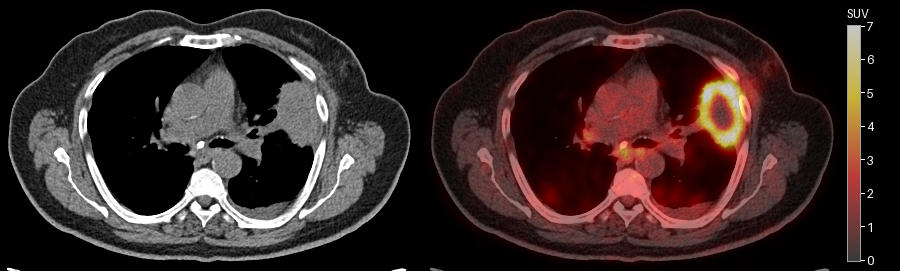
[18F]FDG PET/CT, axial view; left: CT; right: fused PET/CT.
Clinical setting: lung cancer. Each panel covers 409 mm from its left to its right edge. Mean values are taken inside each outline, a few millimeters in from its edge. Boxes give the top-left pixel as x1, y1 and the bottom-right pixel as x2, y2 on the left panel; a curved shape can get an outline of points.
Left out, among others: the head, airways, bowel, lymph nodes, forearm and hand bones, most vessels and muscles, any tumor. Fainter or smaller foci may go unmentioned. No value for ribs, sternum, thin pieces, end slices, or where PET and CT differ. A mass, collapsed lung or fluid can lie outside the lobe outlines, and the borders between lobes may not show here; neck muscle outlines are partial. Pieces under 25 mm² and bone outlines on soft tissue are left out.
Thoracic level.
[{"structure": "left lower lobe", "location": "x1=229 y1=157 x2=307 y2=216", "uptake": "SUVmean 1.2"}, {"structure": "right lower lobe", "location": "x1=118 y1=155 x2=193 y2=214", "uptake": "SUVmean 0.9"}, {"structure": "left upper lobe", "location": "x1=223 y1=45 x2=298 y2=125 and x1=262 y1=129 x2=313 y2=171", "uptake": "SUVmean 0.7"}, {"structure": "right upper lobe", "location": "x1=88 y1=46 x2=208 y2=198", "uptake": "SUVmean 0.4"}, {"structure": "aorta", "location": "x1=174 y1=82 x2=207 y2=113 and x1=212 y1=149 x2=242 y2=177", "uptake": "SUVmean 1.8"}, {"structure": "pulmonary artery", "location": "outline 215,72 225,72 233,78 231,121 245,137 256,143 254,153 245,153 235,147 224,130 215,130 187,141 165,137 169,126 185,122 208,107 206,80", "uptake": "SUVmean 1.7"}, {"structure": "left deep back muscles", "location": "x1=208 y1=217 x2=242 y2=239", "uptake": "SUVmean 1.1"}, {"structure": "right deep back muscles", "location": "x1=166 y1=215 x2=199 y2=236", "uptake": "SUVmean 0.9"}, {"structure": "left scapula", "location": "outline 346,154 353,161 340,172 338,183 333,192 314,209 300,217 299,214 302,210 311,208 333,189 337,181 340,162"}, {"structure": "right scapula", "location": "outline 58,148 62,148 68,156 70,176 75,186 86,198 105,208 107,215 87,201 72,185 68,178 68,167 54,154"}, {"structure": "sternum", "location": "x1=183 y1=34 x2=223 y2=48"}, {"structure": "vertebrae (parts of two levels)", "location": "x1=189 y1=169 x2=224 y2=198 and x1=192 y1=202 x2=199 y2=207 and x1=211 y1=205 x2=219 y2=210 and x1=191 y1=206 x2=219 y2=225 and x1=179 y1=212 x2=184 y2=218"}, {"structure": "right ribs", "location": "x1=85 y1=72 x2=104 y2=97 and x1=78 y1=111 x2=87 y2=139 and outline 88,155 108,193 132,214 147,217 165,212 179,203 187,190 191,199 166,221 128,221 98,190 89,168"}, {"structure": "left ribs", "location": "x1=291 y1=60 x2=315 y2=81 and x1=317 y1=95 x2=327 y2=121 and outline 322,143 324,153 315,182 301,207 281,225 241,226 222,207 220,199 225,194 228,204 251,220 273,220 284,215 302,194"}]
An area of increased uptake lies in the chest, left of the midline, next to the left upper lobe, covering x1=273 y1=73 x2=322 y2=150; peak above SUV 7, the top of the scale. There is a focus of increased uptake in the chest, near the midline (peak SUV 4.3 in this picture), at x1=194 y1=145 x2=207 y2=158.